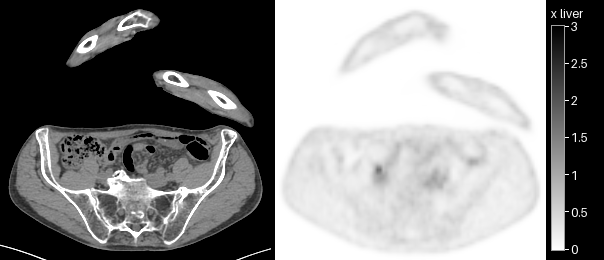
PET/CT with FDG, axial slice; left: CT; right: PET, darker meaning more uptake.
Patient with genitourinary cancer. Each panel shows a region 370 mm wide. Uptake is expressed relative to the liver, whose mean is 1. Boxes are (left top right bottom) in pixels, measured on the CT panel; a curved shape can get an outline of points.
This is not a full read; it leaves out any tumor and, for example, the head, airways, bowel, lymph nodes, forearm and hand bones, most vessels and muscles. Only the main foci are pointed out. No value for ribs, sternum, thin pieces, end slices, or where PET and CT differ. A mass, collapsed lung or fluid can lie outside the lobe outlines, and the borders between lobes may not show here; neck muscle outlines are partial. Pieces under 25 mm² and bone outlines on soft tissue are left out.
Pelvic level.
[{"structure": "left iliac artery", "location": "(167 173 172 180)"}, {"structure": "right iliac artery", "location": "(98 171 103 179)"}, {"structure": "left iliac vein", "location": "(146 173 168 187)", "uptake": "about 0.9 x liver"}, {"structure": "right iliac vein", "location": "(100 173 106 182)"}, {"structure": "left paraspinal muscles", "location": "(140 234 159 245)", "uptake": "about 0.4 x liver"}, {"structure": "right paraspinal muscles", "location": "(113 231 131 245)", "uptake": "about 0.5 x liver"}, {"structure": "left gluteus maximus", "location": "outline 234,205 237,205 236,211 223,221 199,235 186,238 186,234 194,226", "uptake": "about 0.2 x liver"}, {"structure": "right gluteus maximus", "location": "outline 31,203 51,209 71,219 87,232 89,238 82,238 50,221 39,214", "uptake": "about 0.2 x liver"}, {"structure": "left gluteus medius", "location": "outline 241,154 244,154 250,163 251,188 249,192 192,223 192,217 197,209 209,198 221,192 234,179 236,163", "uptake": "about 0.2 x liver"}, {"structure": "right gluteus medius", "location": "outline 21,157 29,161 36,178 43,187 74,208 78,218 73,218 51,206 29,200 21,193 18,187 18,166", "uptake": "about 0.2 x liver"}, {"structure": "left gluteus minimus", "location": "outline 232,147 239,152 233,173 224,188 211,193 224,177 226,160", "uptake": "about 0.3 x liver"}, {"structure": "right gluteus minimus", "location": "outline 33,144 37,148 38,162 40,163 43,176 51,187 47,187 37,176 31,157", "uptake": "about 0.3 x liver"}, {"structure": "left iliopsoas muscle", "location": "(172 143 221 187)", "uptake": "about 0.2 x liver"}, {"structure": "right iliopsoas muscle", "location": "(50 150 98 188)", "uptake": "about 0.2 x liver"}, {"structure": "left iliac bone", "location": "outline 222,131 236,135 227,150 223,177 197,204 181,235 167,244 163,241 163,232 175,213 175,203 180,199 181,189 194,189 212,176 223,146", "uptake": "about 0.4 x liver"}, {"structure": "right iliac bone", "location": "outline 39,128 47,128 49,162 56,180 71,190 88,189 90,191 95,211 105,225 105,233 108,234 109,231 108,238 104,242 93,237 75,205 45,178 42,171 41,149 36,138 36,130", "uptake": "about 0.4 x liver"}, {"structure": "sacrum", "location": "(92 178 180 239)", "uptake": "about 0.4 x liver"}]